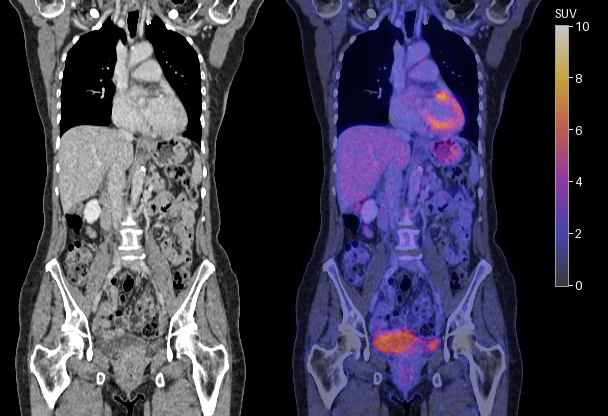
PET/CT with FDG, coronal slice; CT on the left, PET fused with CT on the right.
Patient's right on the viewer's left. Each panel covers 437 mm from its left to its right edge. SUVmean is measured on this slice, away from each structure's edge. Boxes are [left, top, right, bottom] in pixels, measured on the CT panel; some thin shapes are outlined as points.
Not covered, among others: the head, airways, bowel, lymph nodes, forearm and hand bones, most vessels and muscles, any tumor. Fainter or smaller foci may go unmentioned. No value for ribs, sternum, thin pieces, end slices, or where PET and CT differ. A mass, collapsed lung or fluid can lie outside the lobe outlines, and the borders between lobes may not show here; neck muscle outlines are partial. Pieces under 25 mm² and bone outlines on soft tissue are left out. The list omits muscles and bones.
The plane lies in the middle of the trunk.
[{"structure": "urinary bladder", "location": "[96, 334, 137, 351]", "uptake": "peak SUV 6.8 in this picture"}, {"structure": "right kidney", "location": "[83, 199, 100, 222]", "uptake": "SUVmean 2.6"}, {"structure": "liver", "location": "[58, 126, 132, 213]", "uptake": "SUVmean 3.0"}, {"structure": "left lower lobe", "location": "[183, 133, 200, 145]"}, {"structure": "right lower lobe", "location": "[59, 103, 110, 136]", "uptake": "SUVmean 0.6"}, {"structure": "right middle lobe", "location": "[60, 81, 114, 115]", "uptake": "SUVmean 0.6"}, {"structure": "left upper lobe", "location": "[146, 17, 200, 134]", "uptake": "SUVmean 0.7"}, {"structure": "right upper lobe", "location": "[62, 19, 125, 83]", "uptake": "SUVmean 0.5"}, {"structure": "pancreas", "location": "[152, 176, 164, 190]"}, {"structure": "spleen", "location": "[191, 150, 201, 183]", "uptake": "SUVmean 1.8"}, {"structure": "stomach", "location": "[144, 137, 186, 166]", "uptake": "SUVmean 3.5"}, {"structure": "right thyroid lobe", "location": "[123, 4, 126, 14]"}, {"structure": "myocardium", "location": "outline 165,94 178,97 187,112 188,118 187,125 183,130 168,136 154,132 149,126 154,126 158,129 176,129 180,125 182,116 179,107 171,100 160,98", "uptake": "SUVmean 4.3"}, {"structure": "left atrium", "location": "[142, 97, 157, 121] and [130, 86, 143, 100]"}, {"structure": "right atrium", "location": "[112, 92, 141, 130]", "uptake": "SUVmean 2.1"}, {"structure": "left ventricle", "location": "[151, 99, 181, 128]", "uptake": "SUVmean 3.8"}, {"structure": "aorta", "location": "[130, 163, 143, 203] and [130, 43, 151, 65]", "uptake": "SUVmean 2.4"}, {"structure": "left iliac artery", "location": "[141, 260, 148, 273] and [157, 292, 162, 304]"}, {"structure": "right iliac artery", "location": "[107, 266, 120, 280] and [94, 292, 100, 303]"}, {"structure": "left iliac vein", "location": "[127, 259, 141, 271]"}, {"structure": "left external iliac vein", "location": "[160, 305, 165, 316]"}, {"structure": "right iliac vein", "location": "[112, 255, 119, 265] and [91, 304, 96, 312]"}, {"structure": "inferior vena cava", "location": "[108, 165, 124, 228] and [116, 129, 132, 138]", "uptake": "SUVmean 2.2"}, {"structure": "portal and splenic vein", "location": "[95, 161, 101, 166] and [148, 184, 152, 190]"}, {"structure": "pulmonary artery", "location": "[130, 60, 159, 80]", "uptake": "SUVmean 2.3"}]
There is increased uptake at [151, 339, 160, 349] (peak SUV 6.2 in this picture).